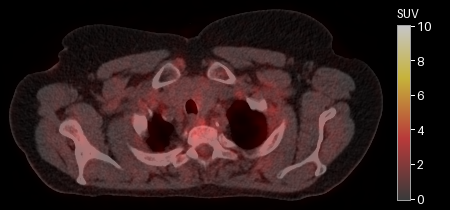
FDG PET/CT, transverse slice; PET fused with CT.
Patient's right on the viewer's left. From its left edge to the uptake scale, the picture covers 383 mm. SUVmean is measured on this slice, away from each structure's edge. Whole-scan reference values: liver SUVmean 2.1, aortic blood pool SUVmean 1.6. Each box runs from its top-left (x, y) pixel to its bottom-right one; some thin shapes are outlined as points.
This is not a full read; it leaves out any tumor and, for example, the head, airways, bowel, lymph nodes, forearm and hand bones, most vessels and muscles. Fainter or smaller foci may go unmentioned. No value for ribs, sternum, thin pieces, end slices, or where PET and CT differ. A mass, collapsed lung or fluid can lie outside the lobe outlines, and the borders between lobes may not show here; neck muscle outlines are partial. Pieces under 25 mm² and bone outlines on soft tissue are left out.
Lower neck and top of the chest.
Left upper lobe at (228, 103) to (264, 147). Right upper lobe: (149, 117) to (170, 147). The left thyroid lobe is at (193, 80) to (214, 114), SUVmean about 1.4, below the liver. The right thyroid lobe is at (172, 80) to (192, 109), SUVmean about 1.3, below the liver. Left deep back muscles (211, 160) to (238, 182): SUVmean about 0.9. Right deep back muscles, (170, 162) to (200, 182), SUVmean about 1.1. Left clavicle, (210, 63) to (237, 83), SUVmean about 1.4. Right clavicle (148, 64) to (178, 87): SUVmean about 0.8. The left scapula is at outline (331, 108) (335, 113) (323, 126) (318, 151) (324, 170) (315, 174) (316, 165) (311, 161) (293, 167) (282, 175) (287, 167) (304, 160) (315, 149) (319, 117). Right scapula, outline (68, 119) (76, 120) (91, 143) (121, 169) (100, 159) (92, 159) (85, 164) (84, 183) (80, 183) (77, 180) (75, 143) (59, 130), SUVmean about 1.5. Vertebrae (parts of two levels): (188, 126) to (217, 145) and (210, 140) to (237, 159) and (173, 148) to (197, 165) and (199, 160) to (207, 167). Right ribs at (135, 115) to (146, 134) and (131, 145) to (185, 165). Left ribs at (247, 98) to (266, 111) and outline (282, 123) (283, 131) (280, 141) (272, 150) (254, 158) (245, 156) (244, 152) (247, 155) (252, 154) (256, 148) (263, 145) and (220, 136) to (235, 146).